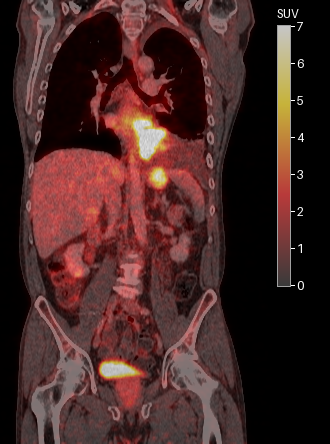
PET/CT with FDG, coronal reformat; PET fused with CT.
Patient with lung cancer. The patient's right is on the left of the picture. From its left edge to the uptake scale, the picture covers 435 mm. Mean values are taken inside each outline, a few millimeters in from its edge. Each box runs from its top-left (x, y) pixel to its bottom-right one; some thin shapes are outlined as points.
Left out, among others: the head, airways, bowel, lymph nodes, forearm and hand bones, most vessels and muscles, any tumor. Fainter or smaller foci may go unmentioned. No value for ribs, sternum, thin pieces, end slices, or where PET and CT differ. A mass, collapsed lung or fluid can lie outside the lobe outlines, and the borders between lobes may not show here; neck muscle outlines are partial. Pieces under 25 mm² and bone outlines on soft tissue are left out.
The plane lies in the middle of the trunk.
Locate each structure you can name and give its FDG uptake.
| Structure | Location | Uptake |
|---|---|---|
| left adrenal gland | outline (155, 191) (158, 198) (161, 200) (163, 204) (163, 213) (161, 213) (160, 211) (160, 204) (158, 201) (156, 202) (155, 207) (150, 205) (150, 202) (153, 201) (153, 195) (155, 194) | - |
| urinary bladder | (99, 358) to (138, 379) | peak above SUV 7, the top of the scale |
| left kidney | (169, 234) to (188, 261) | - |
| right kidney | (64, 244) to (88, 276) | SUVmean 2.0, similar to the liver |
| liver | (32, 148) to (123, 258) | SUVmean 1.9 |
| right lower lobe | (35, 92) to (119, 160) | SUVmean 0.3, well below the liver |
| right middle lobe | (81, 96) to (91, 108) and (57, 101) to (68, 108) | - |
| left upper lobe | (144, 28) to (205, 140) and (198, 135) to (202, 138) | SUVmean 0.5, well below the liver |
| right upper lobe | (47, 13) to (119, 96) | SUVmean 0.3, well below the liver |
| pancreas | (166, 210) to (182, 226) | SUVmean 1.4, below the liver |
| spleen | (165, 169) to (203, 222) | SUVmean 1.5, below the liver |
| stomach | (146, 167) to (168, 188) | SUVmean 5.3, well above the liver |
| aorta | (129, 159) to (146, 246) and (138, 56) to (152, 70) | SUVmean 1.7, similar to the liver |
| left iliac artery | (139, 307) to (148, 314) and (157, 337) to (161, 346) | - |
| right iliac artery | (96, 318) to (105, 334) | - |
| left iliac vein | (120, 298) to (138, 314) | - |
| left external iliac vein | (155, 347) to (162, 355) | - |
| right iliac vein | (106, 294) to (117, 314) and (92, 335) to (99, 347) | SUVmean 1.2, below the liver |
| inferior vena cava | (105, 180) to (121, 233) and (100, 152) to (114, 168) and (118, 240) to (121, 248) | SUVmean 2.0, similar to the liver |
| portal and splenic vein | (79, 184) to (83, 188) and (165, 202) to (168, 205) | - |
| pulmonary artery | (142, 81) to (156, 95) and (96, 96) to (100, 100) | SUVmean 1.7, similar to the liver |
| left gluteus medius | (208, 305) to (228, 366) | SUVmean 0.4 |
| right gluteus medius | (22, 311) to (42, 385) | SUVmean 0.4 |
| left gluteus minimus | (197, 317) to (215, 370) | SUVmean 0.4 |
| right gluteus minimus | (40, 320) to (56, 379) | SUVmean 0.4 |
| left iliopsoas | (150, 281) to (201, 346) and (197, 401) to (201, 409) | SUVmean 0.5 |
| right iliopsoas | outline (105, 260) (108, 260) (110, 266) (110, 288) (104, 308) (100, 311) (97, 325) (88, 339) (88, 346) (83, 349) (77, 346) (61, 329) (52, 309) (68, 324) (75, 326) (80, 317) (81, 300) (90, 281) | SUVmean 0.6 |
| left ilium and acetabulum | outline (208, 289) (213, 290) (215, 301) (204, 313) (196, 330) (193, 347) (196, 359) (193, 361) (180, 361) (172, 368) (169, 368) (166, 371) (166, 385) (163, 387) (162, 365) (164, 356) (167, 350) (185, 334) (199, 308) (204, 292) | SUVmean 0.9 |
| left inferior pubic (ischiopubic) ramus | (141, 403) to (151, 419) | SUVmean 0.6 |
| right ilium and acetabulum | outline (38, 296) (44, 298) (61, 331) (77, 347) (86, 352) (93, 369) (94, 392) (90, 387) (89, 378) (83, 376) (78, 370) (69, 370) (68, 368) (59, 370) (57, 368) (57, 363) (61, 359) (61, 352) (54, 338) (54, 333) (45, 318) (40, 316) (34, 304) | SUVmean 0.7 |
| right inferior pubic (ischiopubic) ramus | (108, 407) to (119, 421) | - |
| left clavicle | (185, 0) to (195, 8) | - |
| right clavicle | (69, 2) to (78, 12) | - |
| left femur | (171, 360) to (220, 443) | SUVmean 0.3 |
| right femur | (31, 367) to (85, 443) | SUVmean 0.3 |
| left humerus | (208, 0) to (236, 21) | SUVmean 0.3 |
| right humerus | (32, 0) to (53, 21) | SUVmean 0.3 |
| left scapula | (208, 19) to (226, 35) and (194, 0) to (201, 10) | SUVmean 0.7 |
| right scapula | outline (53, 15) (52, 29) (45, 39) (33, 82) (30, 111) (26, 111) (28, 79) (37, 40) (37, 21) (45, 22) and (62, 2) to (67, 14) and (28, 0) to (34, 3) | SUVmean 0.5 |
| vertebrae (parts of 7 levels) | (129, 0) to (141, 1) and (122, 0) to (145, 16) and (122, 17) to (142, 31) and (126, 32) to (137, 38) and (129, 255) to (135, 256) and (118, 264) to (138, 284) and (113, 287) to (138, 297) | SUVmean 1.2 |
| right ribs | (94, 0) to (112, 10) and (117, 15) to (119, 18) and (65, 26) to (74, 35) and (53, 43) to (60, 51) and (45, 64) to (51, 72) and (40, 82) to (46, 89) and (39, 96) to (44, 104) and (37, 111) to (42, 121) and (35, 131) to (39, 143) and (28, 163) to (32, 177) and (26, 200) to (29, 211) and (28, 236) to (31, 243) | - |
| left ribs | (149, 4) to (155, 8) and outline (160, 7) (162, 7) (166, 13) (169, 13) (175, 19) (177, 25) (174, 25) (171, 21) (167, 20) (166, 17) (159, 12) (158, 9) and (190, 39) to (198, 48) and (202, 58) to (206, 68) and (204, 77) to (209, 85) and (205, 96) to (211, 104) and (208, 116) to (213, 126) and (207, 133) to (213, 143) and (206, 154) to (212, 168) and (209, 178) to (213, 188) and (210, 206) to (214, 214) and (209, 236) to (211, 241) | - |
Increased uptake in the chest, left of the midline covers (131, 122) to (171, 160) (peak above SUV 7, the top of the scale).